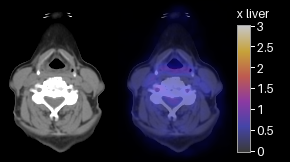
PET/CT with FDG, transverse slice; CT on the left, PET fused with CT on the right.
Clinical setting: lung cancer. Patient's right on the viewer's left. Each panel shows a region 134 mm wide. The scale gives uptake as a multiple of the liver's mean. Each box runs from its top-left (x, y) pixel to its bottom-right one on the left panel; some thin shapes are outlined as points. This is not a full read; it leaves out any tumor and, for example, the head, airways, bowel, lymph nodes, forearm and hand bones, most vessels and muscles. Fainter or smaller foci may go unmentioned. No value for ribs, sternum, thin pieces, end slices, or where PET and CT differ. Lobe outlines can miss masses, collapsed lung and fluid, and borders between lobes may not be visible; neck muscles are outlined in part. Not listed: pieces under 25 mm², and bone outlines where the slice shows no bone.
Level of the middle cervical spine.
On this slice:
Cervical vertebra: (31, 78) to (76, 119); mean uptake 0.6 times the liver's